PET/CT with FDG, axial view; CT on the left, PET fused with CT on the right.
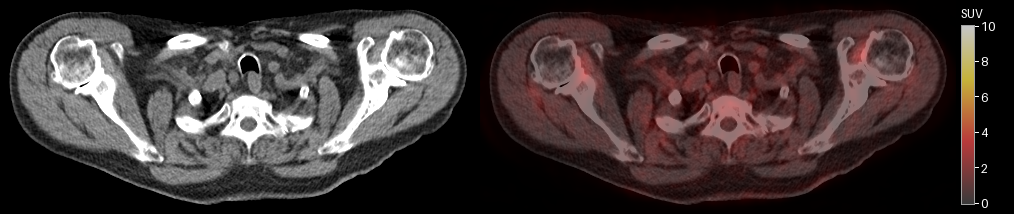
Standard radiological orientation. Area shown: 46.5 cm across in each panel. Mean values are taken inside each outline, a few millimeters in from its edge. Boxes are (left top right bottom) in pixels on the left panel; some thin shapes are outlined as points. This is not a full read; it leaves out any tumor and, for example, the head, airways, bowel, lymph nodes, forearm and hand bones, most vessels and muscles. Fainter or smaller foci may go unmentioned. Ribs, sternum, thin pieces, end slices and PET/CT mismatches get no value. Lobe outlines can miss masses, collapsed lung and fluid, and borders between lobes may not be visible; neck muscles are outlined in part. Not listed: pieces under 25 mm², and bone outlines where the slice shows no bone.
Level of the thoracic inlet.
Left thyroid lobe: (260 55 265 60). The right thyroid lobe is at (229 55 236 65). Left deep back muscles, (255 135 286 162), SUVmean 1.1. The right deep back muscles are at (207 137 243 162), SUVmean 0.9. The left clavicle is at (301 34 329 48). Right clavicle, (166 34 204 49), SUVmean 0.9. Left humerus, (381 30 432 80), SUVmean 0.6. The right humerus is at (50 36 101 88), SUVmean 0.6. Left scapula, outline 366,38 373,41 366,52 368,60 381,61 405,84 388,88 385,102 361,123 351,146 340,151 323,152 321,147 344,130 358,113 363,87 357,49, SUVmean 0.9. The right scapula is at outline 101,67 118,73 117,111 137,135 155,148 148,159 141,159 133,153 133,145 125,132 100,108 91,94 75,91 and (112 44 123 60), SUVmean 1.1. The vertebrae (parts of two levels) are at (233 95 266 110) and (221 108 285 147), SUVmean 1.3. The right ribs are at (189 91 200 105) and outline 226,104 229,106 229,113 225,119 198,131 184,130 176,121 176,118 181,117 204,121. Left ribs: (299 79 310 97) and (269 109 311 131).